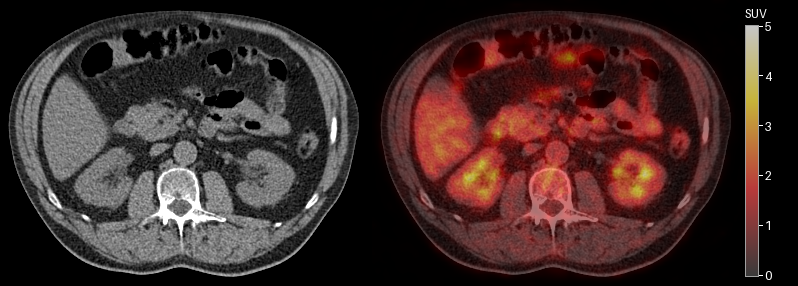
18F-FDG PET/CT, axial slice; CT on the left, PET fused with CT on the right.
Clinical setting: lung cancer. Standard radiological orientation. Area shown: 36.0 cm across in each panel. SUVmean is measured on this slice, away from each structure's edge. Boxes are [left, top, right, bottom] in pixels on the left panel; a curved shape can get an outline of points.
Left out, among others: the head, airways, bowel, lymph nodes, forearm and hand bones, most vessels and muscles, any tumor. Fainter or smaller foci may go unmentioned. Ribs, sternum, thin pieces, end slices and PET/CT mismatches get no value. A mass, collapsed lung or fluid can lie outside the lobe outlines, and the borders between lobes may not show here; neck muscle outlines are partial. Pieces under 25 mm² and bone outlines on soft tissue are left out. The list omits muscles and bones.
Abdomen.
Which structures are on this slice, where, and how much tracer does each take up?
Left kidney [237, 148, 294, 205]: SUVmean about 2.3, above the liver. Right kidney, [75, 148, 128, 209], SUVmean about 2.3, above the liver. Liver, [41, 77, 107, 180], SUVmean about 1.9. Pancreas, [124, 102, 178, 139], SUVmean about 1.9, similar to the liver. Aorta, [174, 140, 194, 164], SUVmean about 1.5, below the liver. The inferior vena cava is at [149, 144, 165, 155].